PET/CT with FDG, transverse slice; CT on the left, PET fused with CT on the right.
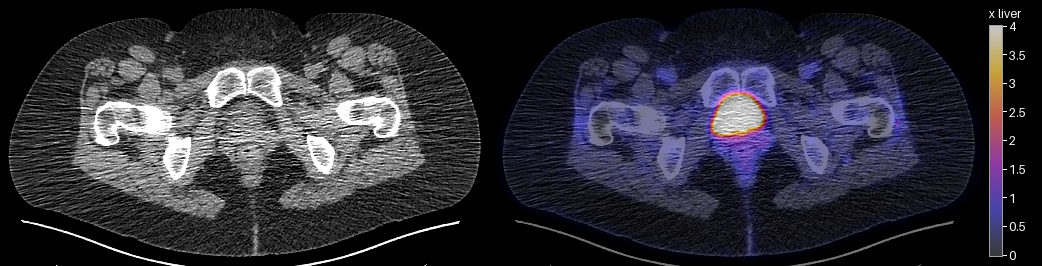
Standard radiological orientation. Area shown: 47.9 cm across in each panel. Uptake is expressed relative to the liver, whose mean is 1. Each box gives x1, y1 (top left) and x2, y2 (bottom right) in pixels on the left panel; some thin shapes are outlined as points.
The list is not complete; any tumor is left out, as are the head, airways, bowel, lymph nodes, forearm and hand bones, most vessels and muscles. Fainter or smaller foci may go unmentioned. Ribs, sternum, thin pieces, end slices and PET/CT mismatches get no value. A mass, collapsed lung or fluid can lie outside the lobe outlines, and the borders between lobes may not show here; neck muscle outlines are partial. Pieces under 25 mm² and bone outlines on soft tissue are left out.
Pelvic level.
Structures:
- Bladder: x1=229 y1=100 x2=261 y2=119; peak above the display maximum of 4 x liver
- Right femoral artery: x1=163 y1=68 x2=172 y2=76
- Left femoral vein: x1=305 y1=65 x2=315 y2=76
- Right femoral vein: x1=171 y1=68 x2=182 y2=81
- Left gluteus maximus: outline 405,133 413,137 418,148 418,160 409,169 360,187 333,203 286,206 285,194 289,191 327,181; about 0.2 x liver
- Right gluteus maximus: outline 85,142 103,151 121,154 183,190 208,194 218,199 221,206 212,215 183,212 100,180 82,169 77,160 80,145; about 0.2 x liver
- Left iliopsoas muscle: x1=330 y1=73 x2=354 y2=93; about 0.3 x liver
- Right iliopsoas muscle: x1=139 y1=74 x2=161 y2=98; about 0.3 x liver
- Left pubis: x1=248 y1=67 x2=281 y2=106; about 0.6 x liver
- Left ischium: x1=306 y1=134 x2=335 y2=173; about 0.5 x liver
- Right pubis: x1=206 y1=67 x2=244 y2=107; about 0.5 x liver
- Right ischium: x1=163 y1=137 x2=190 y2=180; about 0.4 x liver
- Left femur: x1=334 y1=97 x2=400 y2=137; about 0.3 x liver
- Right femur: x1=93 y1=102 x2=172 y2=145; about 0.3 x liver
On PET there is increased uptake at x1=216 y1=92 x2=270 y2=136, in or next to the bladder (peak above the display maximum of 4 x liver). The bladder's area of uptake on PET is larger than its outline on the CT.